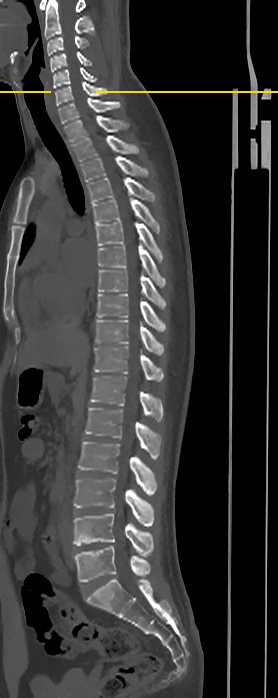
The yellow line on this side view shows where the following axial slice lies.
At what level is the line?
Level: C6.
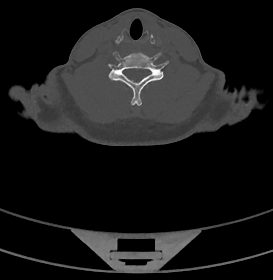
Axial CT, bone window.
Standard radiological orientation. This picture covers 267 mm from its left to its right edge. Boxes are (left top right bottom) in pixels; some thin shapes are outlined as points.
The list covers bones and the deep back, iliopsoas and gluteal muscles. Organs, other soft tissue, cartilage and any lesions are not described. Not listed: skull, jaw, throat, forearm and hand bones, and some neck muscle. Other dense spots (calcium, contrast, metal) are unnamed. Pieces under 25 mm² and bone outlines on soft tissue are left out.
Anatomy:
- C6: (104 52 169 69) and outline 109,73 124,76 135,85 141,84 149,76 163,75 163,78 144,85 140,93 141,104 130,104 133,98 132,90 120,81 109,80
- Left paraspinal muscles (part): (146 90 159 107)
- Right paraspinal muscles (part): (109 94 123 107)